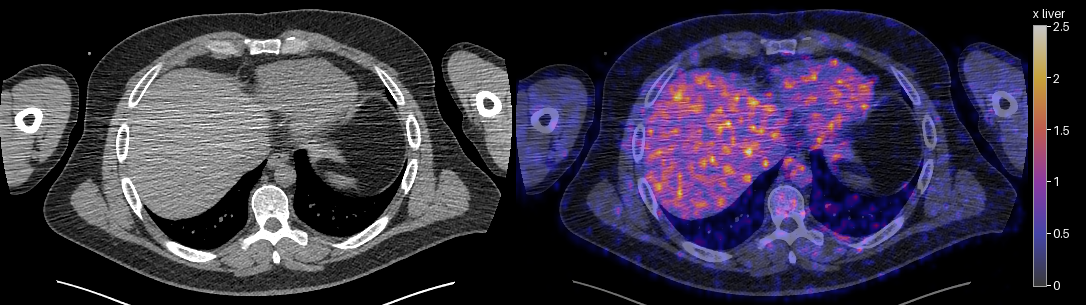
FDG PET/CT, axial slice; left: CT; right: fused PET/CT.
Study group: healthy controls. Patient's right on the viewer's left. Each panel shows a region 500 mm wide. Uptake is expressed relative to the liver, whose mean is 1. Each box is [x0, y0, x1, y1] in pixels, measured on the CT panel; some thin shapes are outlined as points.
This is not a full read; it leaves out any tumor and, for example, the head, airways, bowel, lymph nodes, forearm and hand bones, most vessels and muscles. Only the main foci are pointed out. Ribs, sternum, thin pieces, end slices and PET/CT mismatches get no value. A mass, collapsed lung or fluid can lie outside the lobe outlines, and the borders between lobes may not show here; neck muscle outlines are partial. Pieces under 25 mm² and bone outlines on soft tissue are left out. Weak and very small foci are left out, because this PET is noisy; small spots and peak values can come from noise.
Level of the lung bases and upper abdomen.
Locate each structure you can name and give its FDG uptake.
Liver [129, 69, 264, 218]: here 1.1 times the whole liver's mean. Left lower lobe, [295, 153, 406, 236], mean uptake 0.4 times the liver's. The right lower lobe is at outline 264,161 261,175 246,199 243,226 220,246 195,249 178,243 153,221 147,210 172,221 194,218 217,204 245,173, mean uptake 0.3 times the liver's. Left upper lobe at [385, 90, 395, 104]. Myocardium [292, 76, 356, 139]: mean uptake 1.0 times the liver's. The right ventricle is at [258, 60, 337, 113], mean uptake 0.8 times the liver's. The aorta is at [275, 165, 297, 187], mean uptake 0.8 times the liver's. Inferior vena cava, [239, 133, 269, 169], mean uptake 0.8 times the liver's. Left deep back muscles [280, 240, 323, 262]: mean uptake 0.4 times the liver's. Right deep back muscles [226, 240, 270, 267]: mean uptake 0.2 times the liver's. Left humerus, [476, 91, 501, 116], mean uptake 0.2 times the liver's. Right humerus [15, 107, 42, 133]: mean uptake 0.3 times the liver's. Sternum at [249, 40, 280, 53]. Vertebrae (parts of two levels), [241, 185, 307, 247] and [274, 251, 279, 262], mean uptake 0.7 times the liver's. Right ribs at outline 158,65 156,75 148,83 136,104 129,107 129,97 135,86 154,66 and [117, 125, 128, 161] and [123, 179, 140, 218] and [167, 242, 214, 261]. The left ribs are at [375, 66, 404, 104] and [406, 117, 419, 147] and [401, 160, 416, 193] and outline 385,217 387,221 384,227 362,244 354,247 334,245 347,242.